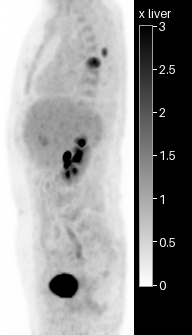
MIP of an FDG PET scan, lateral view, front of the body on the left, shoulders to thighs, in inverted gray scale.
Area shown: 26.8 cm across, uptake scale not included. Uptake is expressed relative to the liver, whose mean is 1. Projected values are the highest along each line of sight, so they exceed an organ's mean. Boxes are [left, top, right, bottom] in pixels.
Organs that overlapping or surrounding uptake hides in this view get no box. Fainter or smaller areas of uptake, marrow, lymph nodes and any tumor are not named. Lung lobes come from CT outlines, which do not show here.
Visible uptake, head to foot:
Liver: [19, 92, 104, 173]; projected value about 1.1 x the liver's mean
Urinary bladder: [46, 272, 80, 300]; peak above 3 times the liver's mean, the top of the scale
Kidney region: [56, 127, 93, 193]; peak above 3 times the liver's mean, the top of the scale
There is a focus of increased uptake at the level of the chest (peak above 3 times the liver's mean, the top of the scale), at [86, 57, 100, 69]. There is a focus of increased uptake at the level of the chest (peak uptake 2.3 times the liver's mean), at [100, 47, 107, 58].